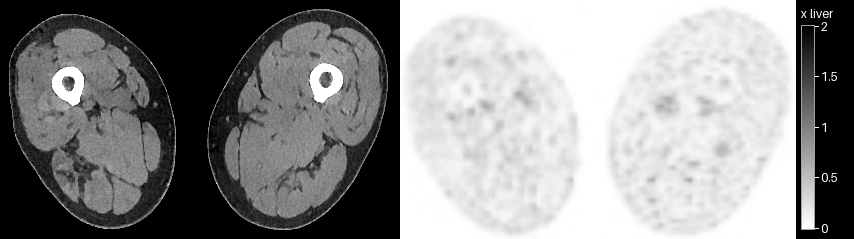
PET/CT with FDG, transverse slice; CT on the left, PET in inverted gray scale on the right.
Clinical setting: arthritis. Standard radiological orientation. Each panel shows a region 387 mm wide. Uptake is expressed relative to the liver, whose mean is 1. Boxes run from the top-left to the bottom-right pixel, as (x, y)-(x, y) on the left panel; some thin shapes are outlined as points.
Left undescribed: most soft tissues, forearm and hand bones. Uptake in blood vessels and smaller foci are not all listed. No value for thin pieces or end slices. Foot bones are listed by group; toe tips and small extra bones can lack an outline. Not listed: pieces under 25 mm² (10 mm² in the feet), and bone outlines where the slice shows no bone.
The slice passes through the thighs.
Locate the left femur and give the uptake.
At (310, 62)-(343, 101); mean uptake 0.1 times the liver's.
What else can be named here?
Right femur: (51, 65)-(84, 104); mean uptake 0.1 times the liver's